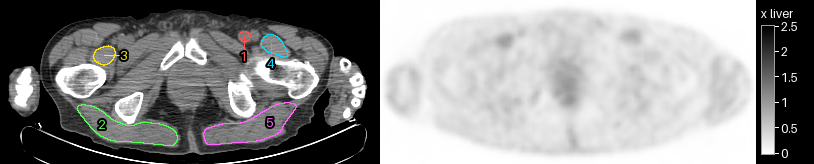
[18F]FDG PET/CT, axial slice; left: CT; right: PET, darker meaning more uptake.
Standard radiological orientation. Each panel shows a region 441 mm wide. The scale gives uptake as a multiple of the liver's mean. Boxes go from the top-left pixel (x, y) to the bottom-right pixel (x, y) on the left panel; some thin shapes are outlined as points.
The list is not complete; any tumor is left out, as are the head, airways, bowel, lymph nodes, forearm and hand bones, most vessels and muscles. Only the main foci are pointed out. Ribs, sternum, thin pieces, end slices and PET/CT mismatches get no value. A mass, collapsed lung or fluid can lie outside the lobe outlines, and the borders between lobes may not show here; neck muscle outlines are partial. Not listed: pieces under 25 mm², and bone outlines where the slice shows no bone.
Pelvis.
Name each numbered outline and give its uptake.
1: left femoral vein
2: right gluteus maximus, about 0.3 x liver
3: right iliopsoas muscle, about 0.3 x liver
4: left iliopsoas muscle, about 0.3 x liver
5: left gluteus maximus, about 0.3 x liver
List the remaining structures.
Left femoral artery: (251, 30) to (258, 39)
Left ischium: (228, 79) to (254, 117); about 0.4 x liver
Left pubis: (185, 38) to (206, 64); about 0.5 x liver
Right ischium: (115, 92) to (142, 123); about 0.5 x liver
Right pubis: (160, 42) to (183, 70); about 0.5 x liver
Left femur: (255, 56) to (317, 98); about 0.3 x liver
Right femur: (56, 63) to (106, 98); about 0.3 x liver